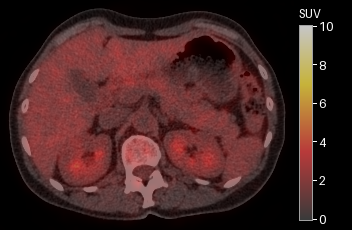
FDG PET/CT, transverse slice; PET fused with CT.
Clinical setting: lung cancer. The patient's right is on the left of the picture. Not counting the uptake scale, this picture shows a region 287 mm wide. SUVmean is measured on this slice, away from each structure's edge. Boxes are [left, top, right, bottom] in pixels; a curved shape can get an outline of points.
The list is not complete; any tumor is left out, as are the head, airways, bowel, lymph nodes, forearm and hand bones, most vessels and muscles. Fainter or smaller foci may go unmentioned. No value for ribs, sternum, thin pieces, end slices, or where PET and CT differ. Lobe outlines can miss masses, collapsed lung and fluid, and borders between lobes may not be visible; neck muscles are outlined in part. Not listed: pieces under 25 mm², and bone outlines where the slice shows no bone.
Abdomen.
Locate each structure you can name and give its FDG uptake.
Anatomy and uptake:
- Left adrenal gland: [162, 116, 172, 124]
- Gallbladder: [71, 71, 96, 99]; SUVmean 1.0
- Left kidney: [163, 129, 222, 176]; SUVmean 2.5
- Right kidney: [59, 133, 110, 184]; SUVmean 2.4
- Liver: outline 96,28 106,34 101,43 103,46 111,37 156,42 185,34 196,35 187,39 169,61 135,78 108,75 93,79 82,70 73,70 70,82 92,108 92,122 65,142 56,156 53,172 45,175 36,164 26,132 26,114 34,82 63,43; SUVmean 2.0
- Pancreas: outline 137,77 159,77 182,86 191,105 209,103 216,111 233,116 238,135 227,147 216,133 171,116 159,99 150,93 143,93 129,102 114,98 114,91 120,83; SUVmean 1.8
- Spleen: [223, 136, 261, 178]; SUVmean 1.8
- Stomach: [154, 34, 241, 101]; SUVmean 0.8
- Aorta: [131, 109, 156, 132]; SUVmean 1.3
- Inferior vena cava: [99, 108, 124, 127]; SUVmean 1.2
- Left deep back muscles: [156, 179, 212, 207]; SUVmean 0.6
- Right deep back muscles: [76, 186, 139, 210]; SUVmean 0.9
- Vertebrae (parts of two levels): [122, 136, 159, 192] and [153, 169, 167, 185] and [131, 179, 159, 207]; SUVmean 2.4
- Right ribs: [30, 69, 38, 81] and [22, 99, 27, 112] and [22, 136, 29, 153] and [50, 179, 61, 189] and [83, 186, 96, 190]
- Left ribs: [259, 65, 266, 78] and [267, 97, 272, 108] and [265, 133, 270, 145] and [225, 177, 239, 185] and [197, 179, 209, 184]